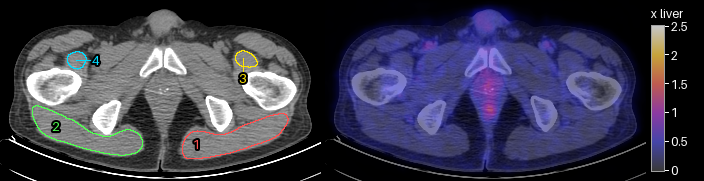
PET/CT with FDG, axial view; left: CT; right: fused PET/CT.
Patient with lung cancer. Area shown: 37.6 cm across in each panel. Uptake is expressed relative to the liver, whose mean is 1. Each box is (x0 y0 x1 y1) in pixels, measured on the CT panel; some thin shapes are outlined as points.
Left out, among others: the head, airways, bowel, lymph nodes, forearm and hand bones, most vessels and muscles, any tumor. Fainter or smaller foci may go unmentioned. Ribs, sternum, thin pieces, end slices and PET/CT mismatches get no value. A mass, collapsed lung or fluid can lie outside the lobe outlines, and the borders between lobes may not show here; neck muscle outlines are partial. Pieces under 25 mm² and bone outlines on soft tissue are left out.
Pelvic level.
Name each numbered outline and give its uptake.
1: left gluteus maximus, about 0.2 x liver
2: right gluteus maximus, about 0.3 x liver
3: left iliopsoas muscle, about 0.3 x liver
4: right iliopsoas muscle, about 0.3 x liver
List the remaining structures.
Left ischium: (206 96 231 131); about 0.4 x liver
Left pubis: (164 47 185 74); about 0.5 x liver
Right ischium: (93 100 120 134); about 0.3 x liver
Right pubis: (140 48 162 77); about 0.5 x liver
Left femur: (241 71 295 110); about 0.2 x liver
Right femur: (27 68 81 105); about 0.3 x liver